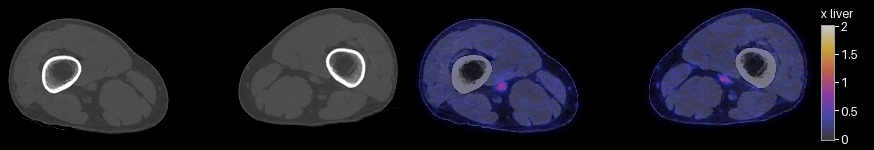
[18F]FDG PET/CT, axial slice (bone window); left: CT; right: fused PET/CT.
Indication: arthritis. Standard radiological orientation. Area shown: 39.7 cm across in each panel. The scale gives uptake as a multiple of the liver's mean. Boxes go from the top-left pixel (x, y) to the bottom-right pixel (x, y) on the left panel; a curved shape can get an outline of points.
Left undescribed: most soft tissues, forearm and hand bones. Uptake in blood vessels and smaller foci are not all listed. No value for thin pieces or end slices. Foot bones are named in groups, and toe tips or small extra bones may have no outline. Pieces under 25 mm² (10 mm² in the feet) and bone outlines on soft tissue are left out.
The slice passes through the thighs.
Structures:
- Left femur: (325, 47) to (367, 87); about 0.1 x liver
- Right femur: (41, 54) to (81, 93); about 0.1 x liver